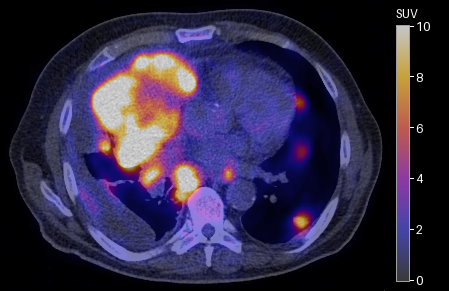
[18F]FDG PET/CT, axial slice; PET fused with CT.
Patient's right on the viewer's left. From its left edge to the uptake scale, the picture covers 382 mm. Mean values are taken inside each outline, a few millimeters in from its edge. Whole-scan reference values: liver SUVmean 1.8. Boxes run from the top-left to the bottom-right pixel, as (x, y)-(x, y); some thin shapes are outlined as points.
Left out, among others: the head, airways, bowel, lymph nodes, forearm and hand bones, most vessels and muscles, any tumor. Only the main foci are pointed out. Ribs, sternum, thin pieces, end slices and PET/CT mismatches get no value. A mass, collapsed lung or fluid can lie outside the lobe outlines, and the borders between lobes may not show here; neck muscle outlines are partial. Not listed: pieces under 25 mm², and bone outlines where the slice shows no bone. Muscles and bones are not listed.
Chest.
Left lower lobe (242, 127)-(340, 243): SUVmean about 0.8, below the liver. Left upper lobe outline (250, 41) (272, 44) (301, 56) (315, 70) (331, 98) (338, 128) (330, 126) (323, 129) (323, 134) (306, 140) (298, 138) (289, 154) (271, 157) (285, 139) (302, 137) (307, 131) (304, 122) (292, 125) (296, 113) (306, 109) (307, 101) (296, 88) (292, 73) (272, 55) (245, 45): SUVmean about 0.5, well below the liver. Myocardium, (236, 79)-(294, 145), SUVmean about 1.8, similar to the liver. Left atrium (195, 138)-(244, 169): SUVmean about 2.0, similar to the liver. Left ventricle at (267, 106)-(274, 115). The right ventricle is at (204, 66)-(269, 111), SUVmean about 1.5, below the liver. The aorta is at (182, 106)-(223, 135) and (225, 179)-(255, 209), SUVmean about 1.8, similar to the liver.
Increased uptake in the chest, right of the midline covers (88, 49)-(212, 213) (peak over SUV 10, where the scale ends). A focus of increased uptake lies in the left lung field, in or next to the left lower lobe, at (290, 209)-(314, 238); peak SUV 8.9 in this picture. A focus of increased uptake lies in the chest, left of the midline, next to the left atrium and the aorta, at (220, 163)-(237, 183); peak SUV 8.3 in this picture. Focal uptake in the left lung field, in or next to the left upper lobe, at (294, 92)-(306, 114): peak SUV 7.2 in this picture. Focal uptake in the left lung field, in or next to the left lower lobe, at (291, 139)-(309, 163): peak SUV 5.5 in this picture. There is a focus of increased uptake in the chest, right of the midline (peak SUV 4.6 in this picture), at (100, 173)-(117, 201).